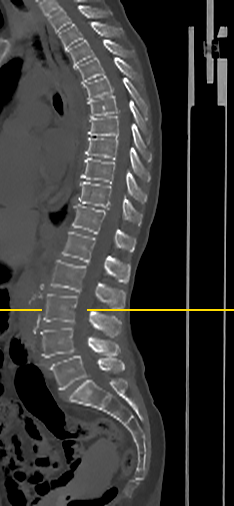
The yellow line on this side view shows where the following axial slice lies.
The slice is at L3.
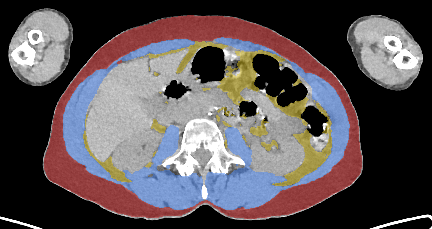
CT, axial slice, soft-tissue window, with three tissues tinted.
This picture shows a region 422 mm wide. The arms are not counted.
Cross-sectional areas at the third lumbar vertebra:
Blue: skeletal muscle, 111 cm²
Yellow: visceral fat, 42 cm²
Red: subcutaneous fat, 124 cm²